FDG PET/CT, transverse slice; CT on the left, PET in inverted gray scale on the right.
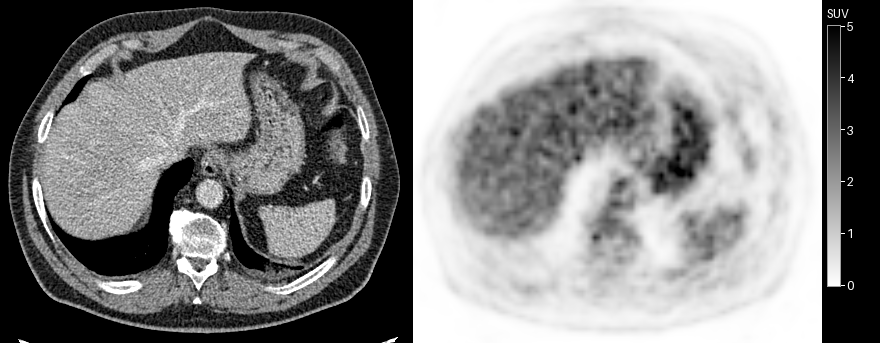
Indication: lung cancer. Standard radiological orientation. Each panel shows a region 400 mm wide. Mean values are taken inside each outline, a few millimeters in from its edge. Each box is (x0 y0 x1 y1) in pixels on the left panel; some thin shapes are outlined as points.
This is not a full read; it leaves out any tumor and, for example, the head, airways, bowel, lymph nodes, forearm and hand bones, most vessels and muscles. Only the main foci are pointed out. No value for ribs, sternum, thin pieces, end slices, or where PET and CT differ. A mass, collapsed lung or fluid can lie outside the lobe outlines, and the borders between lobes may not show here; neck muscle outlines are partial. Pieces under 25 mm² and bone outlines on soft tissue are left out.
Level of the lung bases and upper abdomen.
Outlined structures:
Liver: (43 52 254 237); SUVmean 2.7
Left lower lobe: outline 232,207 248,248 271,263 288,267 281,276 265,276 240,262 232,243
Right lower lobe: outline 185,160 191,161 191,172 171,200 167,245 153,265 122,276 100,274 80,262 58,237 52,223 66,235 83,241 107,240 112,236 139,232 149,222 155,190 162,176 174,164; SUVmean 0.5
Right middle lobe: (66 78 87 102)
Spleen: (259 200 335 257); SUVmean 2.1
Stomach: (231 75 305 194); SUVmean 3.3; within 1 cm of its outline or inside it: peak above SUV 5, the top of the scale
Aorta: (195 180 222 208); SUVmean 2.4
Inferior vena cava: (157 150 184 166); SUVmean 2.5
Left deep back muscles: (203 278 262 309); SUVmean 0.7
Right deep back muscles: (126 275 191 308); SUVmean 0.7
Vertebrae (parts of three levels): (177 213 224 251) and (189 253 201 256) and (178 259 188 265) and (209 261 216 267) and outline 179,264 190,267 199,273 206,269 216,269 216,271 206,277 197,288 188,274 179,271 and (194 298 200 303); SUVmean 2.5
Right ribs: (38 113 51 142) and (34 181 53 239) and (102 281 141 292)
Left ribs: (359 107 368 139) and (362 178 370 206) and outline 328,261 331,261 330,266 321,276 293,291 283,294 266,289 287,286